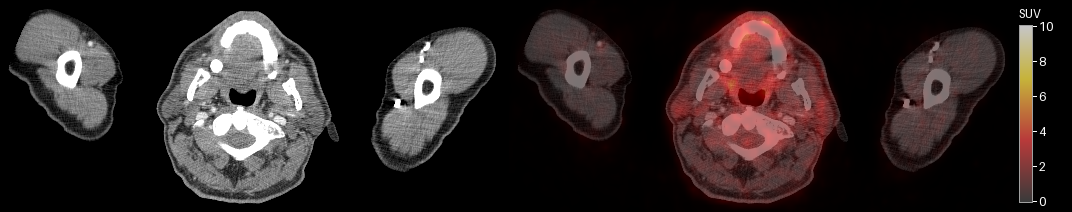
PET/CT with FDG, transverse slice; CT on the left, PET fused with CT on the right.
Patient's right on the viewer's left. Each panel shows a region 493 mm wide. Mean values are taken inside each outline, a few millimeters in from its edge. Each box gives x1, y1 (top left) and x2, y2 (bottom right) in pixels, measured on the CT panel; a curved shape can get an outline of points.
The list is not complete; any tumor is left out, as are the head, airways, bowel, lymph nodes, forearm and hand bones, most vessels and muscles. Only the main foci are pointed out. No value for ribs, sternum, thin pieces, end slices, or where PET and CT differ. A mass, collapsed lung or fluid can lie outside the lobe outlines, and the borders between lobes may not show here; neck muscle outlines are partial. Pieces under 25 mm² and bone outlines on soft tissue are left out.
Level of the upper cervical spine.
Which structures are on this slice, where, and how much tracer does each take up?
Left humerus x1=415 y1=68 x2=441 y2=107: SUVmean 0.4. Right humerus, x1=56 y1=49 x2=81 y2=87, SUVmean 0.4. Cervical vertebrae (parts of two levels) x1=233 y1=108 x2=242 y2=114 and x1=213 y1=114 x2=230 y2=134 and outline 245,114 272,121 284,134 271,137 249,156 236,159 222,147 223,144 239,151 249,148 257,140 248,130 and x1=233 y1=114 x2=246 y2=128 and x1=194 y1=120 x2=202 y2=127: SUVmean 2.1.
A focus of increased uptake lies at the level of the upper neck, over 4 cm in front of the spine, at x1=252 y1=17 x2=263 y2=24; peak SUV 4.9 in this picture. A focus of increased uptake lies at the level of the upper neck, right of the midline, in front of the spine, at x1=218 y1=79 x2=226 y2=90; peak SUV 4.8 in this picture. A focus of increased uptake lies at the level of the upper neck, over 4 cm in front of the spine, near the midline, at x1=229 y1=31 x2=242 y2=47; peak SUV 4.5 in this picture. Focal uptake at the level of the upper neck, over 4 cm in front of the spine, at x1=268 y1=32 x2=272 y2=37: peak SUV 4.2 in this picture. There is a focus of increased uptake at the level of the upper neck, left of the midline, in front of the spine (peak SUV 4.0 in this picture), at x1=254 y1=88 x2=258 y2=94.